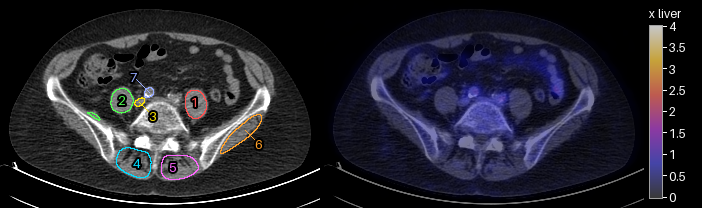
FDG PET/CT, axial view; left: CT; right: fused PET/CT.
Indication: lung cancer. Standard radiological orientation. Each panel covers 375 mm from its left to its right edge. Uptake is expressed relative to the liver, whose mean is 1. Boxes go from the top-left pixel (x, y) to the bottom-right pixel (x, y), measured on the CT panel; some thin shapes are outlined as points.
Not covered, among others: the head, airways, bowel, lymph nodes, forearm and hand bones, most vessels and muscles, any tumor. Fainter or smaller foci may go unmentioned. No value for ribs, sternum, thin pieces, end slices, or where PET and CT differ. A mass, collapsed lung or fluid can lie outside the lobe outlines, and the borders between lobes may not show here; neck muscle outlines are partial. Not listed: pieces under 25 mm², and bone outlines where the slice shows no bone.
Level of the iliac crests.
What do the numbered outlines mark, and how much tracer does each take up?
1: left psoas, mean uptake 0.3 times the liver's
2: right psoas and iliacus, mean uptake 0.3 times the liver's
3: right common iliac vein
4: right deep back muscles, mean uptake 0.3 times the liver's
5: left deep back muscles, mean uptake 0.3 times the liver's
6: left gluteus medius, mean uptake 0.2 times the liver's
7: right iliac artery
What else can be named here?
Left iliac artery: (167, 93) to (180, 103)
Left common iliac vein: (155, 97) to (169, 101)
Right gluteus medius: outline (54, 104) (66, 108) (83, 122) (94, 138) (95, 147) (54, 111); mean uptake 0.2 times the liver's
Left ilium: outline (261, 88) (265, 88) (268, 93) (269, 102) (266, 108) (237, 126) (224, 139) (211, 163) (203, 168) (200, 158) (204, 140) (241, 117) (252, 105); mean uptake 0.5 times the liver's
Right ilium: outline (51, 77) (57, 79) (63, 94) (77, 109) (109, 128) (114, 150) (110, 160) (102, 156) (87, 124) (68, 106) (48, 96) (47, 85); mean uptake 0.5 times the liver's
Sacrum: (115, 133) to (126, 143) and (190, 142) to (196, 147)
Vertebra: (132, 102) to (185, 132) and (138, 139) to (149, 148) and (158, 140) to (176, 151); mean uptake 0.7 times the liver's